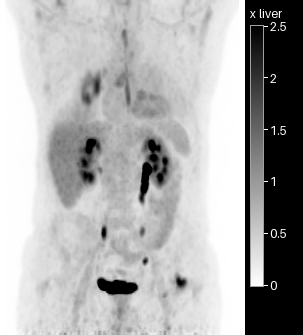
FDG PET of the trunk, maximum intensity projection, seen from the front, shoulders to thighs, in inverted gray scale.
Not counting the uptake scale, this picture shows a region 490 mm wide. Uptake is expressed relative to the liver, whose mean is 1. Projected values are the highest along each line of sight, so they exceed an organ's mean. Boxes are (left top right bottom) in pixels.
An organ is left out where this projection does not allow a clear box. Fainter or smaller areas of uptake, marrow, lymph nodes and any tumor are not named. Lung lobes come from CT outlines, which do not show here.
Spleen (148 119 190 163): projected value about 0.7 x the liver's mean. Liver (46 122 117 215): projected value about 1.0 x the liver's mean. Left kidney (137 129 173 190): peak over 2.5 x liver, where the scale ends. The right kidney is at (70 129 104 188), peak over 2.5 x liver, where the scale ends. The urinary bladder is at (96 277 138 295), peak over 2.5 x liver, where the scale ends.
A focus of increased uptake lies in the chest, right of the midline, at (91 74 101 95); peak uptake 2.1 times the liver's mean. A focus of increased uptake lies in the right lung field, in or next to the right lower lobe, at (81 87 91 105); peak uptake 1.9 times the liver's mean.
Further increased uptake at (101 227 106 238) (peak over 2.5 x liver, where the scale ends) lies outside the named organs, though on this projection it may overlap them. There is also increased uptake at (176 277 185 288) on this projection (peak over 2.5 x liver, where the scale ends).